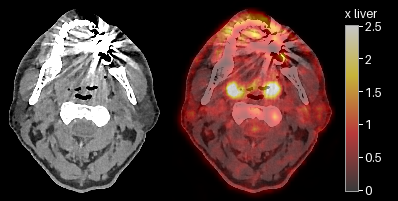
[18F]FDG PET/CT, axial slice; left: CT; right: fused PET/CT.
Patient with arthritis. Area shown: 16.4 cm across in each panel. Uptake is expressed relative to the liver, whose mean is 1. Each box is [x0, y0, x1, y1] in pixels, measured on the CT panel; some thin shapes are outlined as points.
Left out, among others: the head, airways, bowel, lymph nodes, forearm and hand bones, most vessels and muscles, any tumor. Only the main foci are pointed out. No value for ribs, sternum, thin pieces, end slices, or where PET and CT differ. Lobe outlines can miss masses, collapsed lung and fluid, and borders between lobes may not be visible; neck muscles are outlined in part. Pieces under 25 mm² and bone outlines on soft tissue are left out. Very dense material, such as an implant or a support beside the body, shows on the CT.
Level of the upper cervical spine.
On this slice:
- Cervical vertebra: [61, 101, 107, 151]; mean uptake 0.8 times the liver's
A focus of increased uptake lies at the level of the upper neck, right of the midline, in front of the spine, at [54, 81, 73, 98]; peak above 2.5 times the liver's mean, the top of the scale. Focal uptake at the level of the upper neck, left of the midline, in front of the spine, at [90, 81, 108, 98]: peak above 2.5 times the liver's mean, the top of the scale. There is a focus of increased uptake at the level of the upper neck, over 4 cm in front of the spine, near the midline (peak uptake 1.8 times the liver's mean), at [76, 30, 87, 37]. A focus of increased uptake lies at the level of the upper neck, over 4 cm in front of the spine, near the midline, at [74, 15, 104, 32]; peak uptake 1.7 times the liver's mean. There is a focus of increased uptake at the level of the upper neck, over 4 cm in front of the spine (peak uptake 1.6 times the liver's mean), at [63, 20, 71, 24]. There is a focus of increased uptake at the level of the upper neck, near the midline, in front of the spine (peak uptake 1.6 times the liver's mean), at [76, 82, 83, 89].